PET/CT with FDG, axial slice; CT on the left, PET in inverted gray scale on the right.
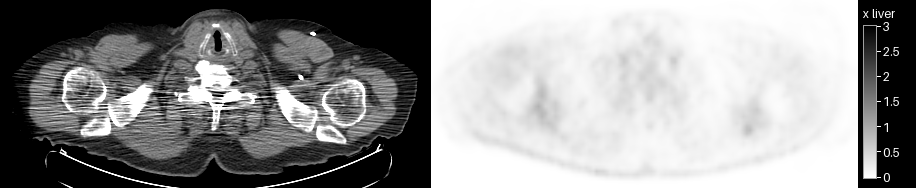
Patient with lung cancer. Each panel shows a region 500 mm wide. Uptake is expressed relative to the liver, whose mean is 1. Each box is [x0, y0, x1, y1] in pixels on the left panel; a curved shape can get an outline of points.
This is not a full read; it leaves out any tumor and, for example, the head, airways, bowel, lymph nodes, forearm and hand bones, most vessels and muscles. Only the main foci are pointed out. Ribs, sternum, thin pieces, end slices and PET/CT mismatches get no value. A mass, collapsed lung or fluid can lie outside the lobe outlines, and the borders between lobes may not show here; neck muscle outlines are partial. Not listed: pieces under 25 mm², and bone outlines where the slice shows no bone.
The slice passes through the lower neck.
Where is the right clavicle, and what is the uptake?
At [109, 85, 150, 125]; about 0.5 x liver.
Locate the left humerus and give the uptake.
At [322, 79, 365, 126]; about 0.1 x liver.
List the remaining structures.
Left scapula: [316, 111, 345, 142]; about 0.3 x liver
Right paraspinal muscles (part): [184, 104, 208, 129]; about 0.3 x liver
Right scapula: [82, 103, 110, 135]; about 0.3 x liver
Left paraspinal muscles (part): [222, 106, 243, 132]; about 0.2 x liver
Vertebrae (parts of three levels): [200, 61, 207, 65] and [185, 65, 235, 89] and [178, 87, 211, 101] and [225, 92, 253, 104] and outline 203,97 211,98 215,101 223,97 235,99 222,103 214,129 212,129 213,110 210,103 202,99; about 0.5 x liver
Right humerus: [62, 67, 106, 114]; about 0.2 x liver
Left clavicle: [276, 88, 316, 129]; about 0.2 x liver